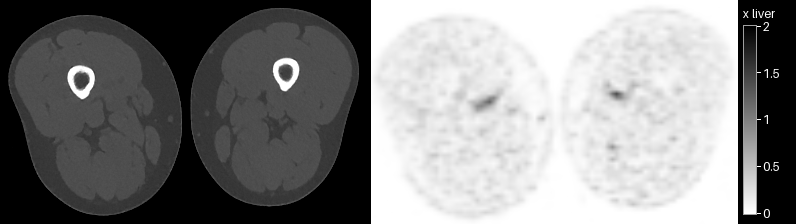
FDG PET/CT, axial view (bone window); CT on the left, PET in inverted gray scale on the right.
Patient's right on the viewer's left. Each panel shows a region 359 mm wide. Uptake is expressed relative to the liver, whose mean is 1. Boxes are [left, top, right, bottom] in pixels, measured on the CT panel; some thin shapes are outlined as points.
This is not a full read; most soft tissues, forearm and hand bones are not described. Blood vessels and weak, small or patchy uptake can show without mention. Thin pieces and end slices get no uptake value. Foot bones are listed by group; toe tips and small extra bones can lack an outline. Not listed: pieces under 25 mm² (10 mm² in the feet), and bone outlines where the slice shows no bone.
The slice passes through the thighs.
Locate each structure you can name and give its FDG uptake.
On this slice:
- Left femur: [273, 56, 299, 90]; mean uptake 0.1 times the liver's
- Right femur: [67, 63, 95, 98]; mean uptake 0.1 times the liver's